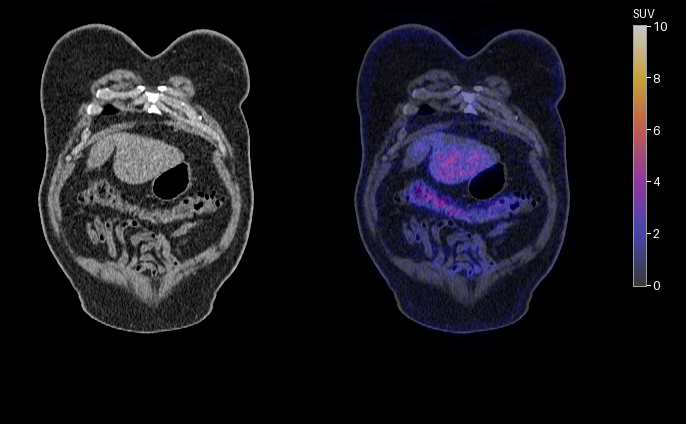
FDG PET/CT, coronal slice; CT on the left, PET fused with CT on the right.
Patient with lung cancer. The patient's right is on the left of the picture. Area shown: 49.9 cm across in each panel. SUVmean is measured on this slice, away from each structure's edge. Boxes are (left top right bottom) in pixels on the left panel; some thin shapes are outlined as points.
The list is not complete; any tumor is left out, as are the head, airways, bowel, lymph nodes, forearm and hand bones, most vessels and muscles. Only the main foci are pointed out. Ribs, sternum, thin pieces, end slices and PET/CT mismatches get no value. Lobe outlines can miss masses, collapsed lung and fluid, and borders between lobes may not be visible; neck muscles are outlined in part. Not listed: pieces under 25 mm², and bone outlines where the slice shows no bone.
The plane lies in the front part of the trunk.
The liver is at (85 131 182 183), SUVmean 2.4. Right middle lobe at (102 105 116 113). The stomach is at (151 161 191 200), SUVmean 0.3. Sternum: (144 92 157 112). Right rib at (87 105 90 113).
Further areas of uptake in the abdomen or pelvis: (122 199 126 202); peak SUV 4.2 in this picture.